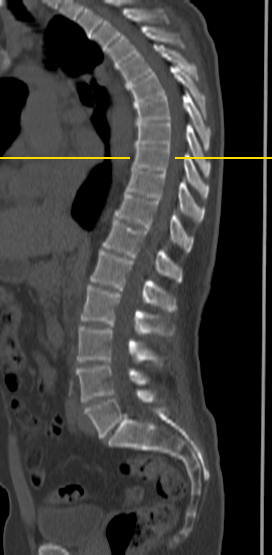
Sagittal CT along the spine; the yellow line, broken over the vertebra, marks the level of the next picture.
The line runs through the body of T9.
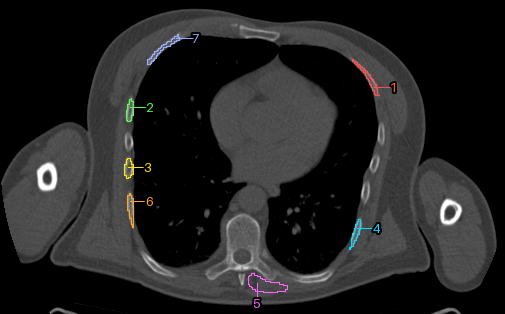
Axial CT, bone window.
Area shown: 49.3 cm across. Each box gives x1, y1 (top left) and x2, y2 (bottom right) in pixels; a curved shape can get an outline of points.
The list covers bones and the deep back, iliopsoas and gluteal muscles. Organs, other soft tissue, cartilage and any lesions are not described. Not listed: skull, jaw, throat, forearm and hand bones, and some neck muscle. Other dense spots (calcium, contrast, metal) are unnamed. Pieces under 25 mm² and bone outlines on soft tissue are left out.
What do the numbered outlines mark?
1: left rib 4
2: right rib 5
3: right rib 7
4: left rib 8
5: left paraspinal muscles
6: right rib 8
7: right rib 4
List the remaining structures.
Part of T8: x1=238 y1=273 x2=243 y2=284
T9: x1=206 y1=215 x2=274 y2=280
Left rib 5: x1=378 y1=124 x2=384 y2=144
Left rib 6: x1=369 y1=156 x2=379 y2=172
Left rib 7: x1=361 y1=182 x2=368 y2=203
Left rib 9: x1=291 y1=270 x2=331 y2=283 and x1=261 y1=250 x2=267 y2=258
Right rib 6: x1=124 y1=133 x2=133 y2=150
Right rib 9: x1=143 y1=253 x2=176 y2=277
Sternum: x1=240 y1=26 x2=279 y2=40
Left humerus: x1=439 y1=198 x2=461 y2=226
Right humerus: x1=36 y1=161 x2=57 y2=192
Right paraspinal muscles: x1=194 y1=273 x2=236 y2=289